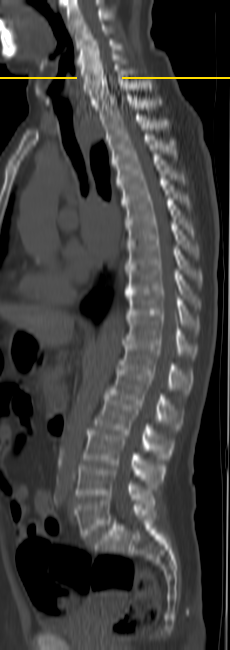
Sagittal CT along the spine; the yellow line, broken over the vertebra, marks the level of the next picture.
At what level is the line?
The line crosses the C6 vertebral body.
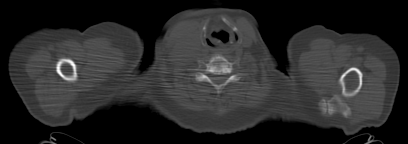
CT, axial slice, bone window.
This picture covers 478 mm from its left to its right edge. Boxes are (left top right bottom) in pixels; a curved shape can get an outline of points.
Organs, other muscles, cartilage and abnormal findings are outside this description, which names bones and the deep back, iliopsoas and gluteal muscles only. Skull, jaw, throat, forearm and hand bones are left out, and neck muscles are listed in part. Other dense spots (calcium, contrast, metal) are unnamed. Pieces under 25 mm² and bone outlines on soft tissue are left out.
| Structure | Location |
|---|---|
| C6 vertebra | (197 56 238 73) and (198 79 229 92) |
| part of C7 | (191 69 208 79) and (228 73 243 80) |
| left clavicle | (321 101 326 110) |
| left humerus | (339 66 362 96) |
| right humerus | (55 57 76 81) |
| left scapula | (328 95 348 114) |
| left deep back muscles (part) | (224 86 243 105) |
| right deep back muscles (part) | (188 85 210 105) |